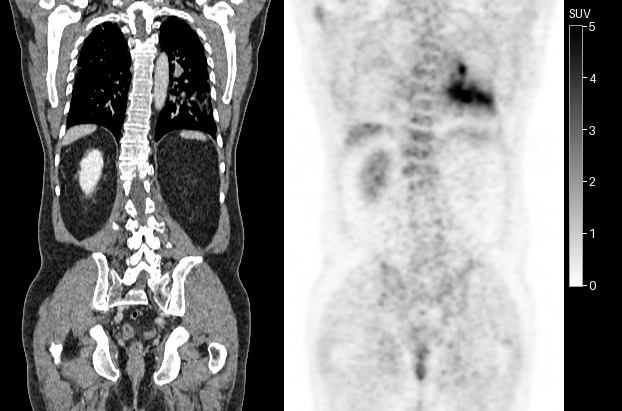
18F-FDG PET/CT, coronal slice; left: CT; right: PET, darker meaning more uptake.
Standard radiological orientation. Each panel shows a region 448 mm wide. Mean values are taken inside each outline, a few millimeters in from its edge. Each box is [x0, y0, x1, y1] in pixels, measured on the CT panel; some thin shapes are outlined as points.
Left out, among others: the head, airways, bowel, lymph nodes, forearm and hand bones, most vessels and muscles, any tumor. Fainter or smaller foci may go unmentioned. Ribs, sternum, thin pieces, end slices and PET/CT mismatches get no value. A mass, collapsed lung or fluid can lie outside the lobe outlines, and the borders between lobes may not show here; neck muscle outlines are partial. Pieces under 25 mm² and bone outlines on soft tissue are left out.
The plane lies in the back part of the trunk.
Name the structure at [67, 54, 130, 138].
Right lower lobe, SUVmean 0.9.
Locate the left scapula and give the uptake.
Outline 219,0 226,2 233,11 232,16 228,17 227,25 229,30 233,30 234,34 235,72 228,102 223,102 222,98 226,89 228,72 223,30 218,23 205,16 203,5 207,2 208,6 213,6; SUVmean 0.9.
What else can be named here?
Left humerus: [230, 0, 241, 3]
Liver: [64, 126, 96, 144]; SUVmean 2.1
Right psoas: [114, 186, 121, 217]
Vertebrae (parts of 17 levels): [113, 0, 121, 7] and [154, 0, 159, 3] and [126, 2, 151, 12] and [143, 8, 157, 20] and [119, 13, 133, 23] and [146, 21, 151, 33] and [130, 23, 135, 33] and [134, 39, 155, 52] and [134, 54, 153, 67] and [133, 68, 151, 82] and [130, 83, 151, 97] and [129, 98, 151, 112] and [125, 113, 149, 128] and [122, 128, 148, 144] and [119, 145, 149, 159] and [119, 161, 148, 179] and [123, 180, 130, 194] and [144, 180, 149, 190] and [146, 199, 153, 211] and [125, 201, 135, 215] and [125, 216, 163, 247] and [134, 221, 137, 224] and [113, 223, 118, 228] and outline 154,236 158,238 159,247 152,250 154,256 151,264 143,250 137,262 131,264 131,255 142,244 145,244 149,250 153,249 and [127, 238, 130, 247] and [166, 242, 170, 247] and outline 156,255 159,255 160,260 159,265 155,266 153,275 150,275 149,270 144,267 138,270 135,277 131,275 129,268 137,266 141,261 151,266 and [126, 259, 128, 264]; SUVmean 1.9
Right gluteus medius: [48, 257, 96, 335]; SUVmean 0.7
Left clavicle: [196, 0, 208, 3]
Right scapula: outline 62,0 65,4 68,4 72,11 76,11 78,8 79,16 77,22 67,23 61,32 54,75 56,106 52,106 48,97 46,83 48,70 48,17 51,11 62,3; SUVmean 0.9
Right ilium: [92, 251, 107, 309]; SUVmean 1.4
Left ilium: [168, 255, 201, 316]; SUVmean 1.3
Right kidney: [78, 148, 102, 194]; SUVmean 2.0
Right deep back muscles: [114, 244, 129, 256] and [123, 0, 127, 3]
Right upper lobe: [77, 23, 127, 70]; SUVmean 0.9
Left gluteus maximus: [202, 383, 221, 410] and [232, 328, 233, 333]; SUVmean 0.6
Right ribs: outline 110,13 118,15 118,20 103,20 102,22 95,23 86,29 87,24 93,19 99,19 100,17 102,19 and [122, 26, 128, 33] and [75, 38, 82, 46] and [128, 38, 133, 48] and [70, 51, 76, 57] and [130, 51, 133, 57] and [70, 60, 75, 68] and [67, 73, 72, 82] and [66, 84, 71, 95] and [64, 103, 67, 113] and [59, 126, 64, 138] and [54, 156, 57, 164] and [56, 186, 58, 194]
Sacrum: [105, 268, 147, 309] and [148, 272, 170, 312]; SUVmean 1.4
Left upper lobe: outline 168,17 176,17 180,21 184,21 195,32 203,47 208,80 203,76 196,54 187,44 173,38 160,37 160,26 166,22; SUVmean 0.9
Left hip bone: [153, 327, 188, 384]; SUVmean 1.1
Right humerus: [39, 0, 53, 10]; SUVmean 0.3
Right clavicle: [64, 0, 86, 8]
Left femur: [208, 342, 225, 372]; SUVmean 0.4
Right femur: [50, 343, 61, 363]
Right gluteus maximus: [40, 357, 69, 410] and [38, 300, 50, 346]; SUVmean 0.6
Left lower lobe: [155, 103, 215, 140] and outline 159,38 173,39 174,41 178,41 179,43 181,43 182,45 184,43 191,49 195,54 196,59 198,60 198,65 200,66 203,80 207,84 208,89 207,87 205,89 199,89 199,84 197,83 196,85 196,78 187,78 185,74 182,78 182,75 184,75 185,73 186,75 187,73 191,72 190,64 187,63 184,67 182,67 180,62 178,61 180,57 179,55 177,55 179,49 176,48 175,52 173,50 170,52 168,48 162,50 and [183, 103, 185, 108] and [171, 54, 172, 59]; SUVmean 0.9
Aorta: [153, 53, 168, 112]; SUVmean 1.9
Left gluteus medius: [187, 265, 233, 341]; SUVmean 0.7
Spleen: [180, 131, 206, 140]
Right hip bone: [89, 325, 118, 380]; SUVmean 1.2
Left ribs: outline 161,8 182,11 190,17 192,22 182,16 177,16 176,14 159,14 and [153, 23, 159, 27] and [197, 30, 204, 38] and [153, 34, 157, 42] and [205, 43, 210, 53] and [207, 58, 212, 67] and [210, 71, 214, 83] and [211, 88, 214, 98] and [213, 111, 217, 121] and [218, 135, 221, 145] and [220, 163, 224, 172] and [148, 165, 152, 174] and [220, 193, 223, 202]
Left gluteus minimus: [193, 328, 198, 333]
Increased uptake in the chest, left of the midline, next to the aorta covers [164, 79, 207, 106] (peak above SUV 5, the top of the scale). There is a focus of increased uptake in the chest, left of the midline, next to the left lower lobe (peak above SUV 5, the top of the scale), at [174, 64, 181, 76].